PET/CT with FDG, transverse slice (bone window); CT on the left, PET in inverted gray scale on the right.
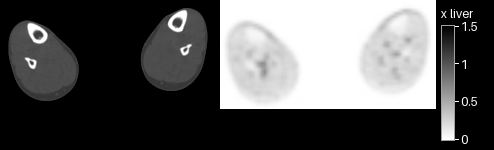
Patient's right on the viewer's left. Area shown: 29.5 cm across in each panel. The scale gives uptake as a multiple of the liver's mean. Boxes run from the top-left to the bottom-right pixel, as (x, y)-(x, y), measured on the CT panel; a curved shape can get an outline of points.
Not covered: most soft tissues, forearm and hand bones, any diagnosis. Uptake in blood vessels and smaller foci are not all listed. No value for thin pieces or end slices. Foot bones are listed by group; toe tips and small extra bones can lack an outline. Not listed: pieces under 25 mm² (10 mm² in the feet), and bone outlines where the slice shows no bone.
The slice passes through the lower legs.
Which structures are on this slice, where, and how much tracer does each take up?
The left fibula is at (180, 43)-(191, 55). Right fibula: (25, 57)-(36, 69). Left tibia, (167, 9)-(187, 32), mean uptake 0.1 times the liver's. Right tibia (27, 22)-(47, 44): mean uptake 0.1 times the liver's.